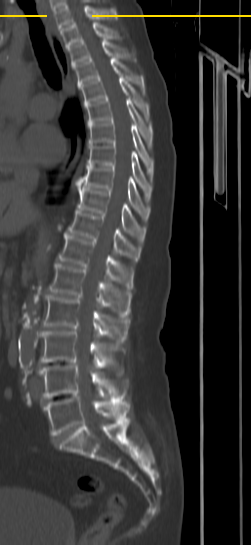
Sagittal CT along the spine; the yellow line, broken over the vertebra, marks the level of the next picture.
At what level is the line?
The line crosses the T1 vertebral body.
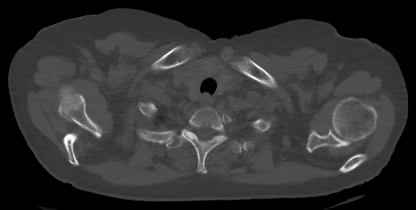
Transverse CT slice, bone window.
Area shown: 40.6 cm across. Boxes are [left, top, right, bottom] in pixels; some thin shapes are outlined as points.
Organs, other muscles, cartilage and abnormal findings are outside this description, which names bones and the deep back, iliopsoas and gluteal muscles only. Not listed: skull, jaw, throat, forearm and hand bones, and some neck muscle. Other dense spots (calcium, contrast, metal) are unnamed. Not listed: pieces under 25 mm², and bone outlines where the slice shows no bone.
The T1 vertebra is at outline 184,133 194,134 204,142 217,135 226,136 225,140 205,155 205,172 197,171 197,152 183,137 and [189, 108, 223, 131]. The part of T2 is at [166, 130, 192, 148] and [231, 142, 240, 152]. Left 1st rib at [250, 119, 269, 131]. Left 2nd rib: [241, 142, 248, 148]. Right 1st rib at [139, 103, 157, 117]. Right 2nd rib: [139, 130, 175, 143]. Left clavicle at [236, 58, 277, 89]. The right clavicle is at [150, 46, 189, 70]. The left humerus is at [331, 98, 377, 143]. Right humerus at [56, 85, 81, 106]. Left scapula at [307, 128, 348, 151] and [340, 154, 367, 172]. Right scapula: [58, 96, 103, 137] and [63, 132, 77, 164]. Left deep back muscles at [208, 147, 236, 172]. Right deep back muscles: [166, 145, 194, 170].